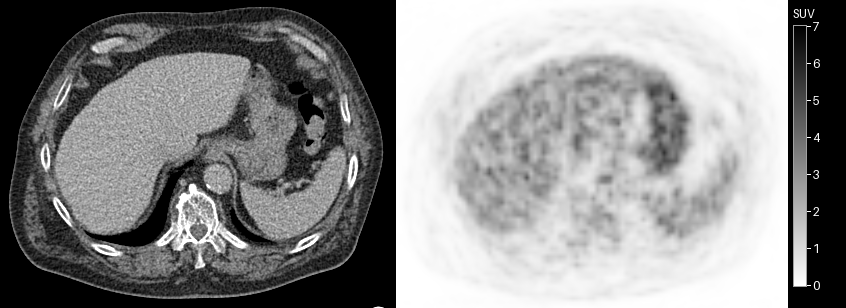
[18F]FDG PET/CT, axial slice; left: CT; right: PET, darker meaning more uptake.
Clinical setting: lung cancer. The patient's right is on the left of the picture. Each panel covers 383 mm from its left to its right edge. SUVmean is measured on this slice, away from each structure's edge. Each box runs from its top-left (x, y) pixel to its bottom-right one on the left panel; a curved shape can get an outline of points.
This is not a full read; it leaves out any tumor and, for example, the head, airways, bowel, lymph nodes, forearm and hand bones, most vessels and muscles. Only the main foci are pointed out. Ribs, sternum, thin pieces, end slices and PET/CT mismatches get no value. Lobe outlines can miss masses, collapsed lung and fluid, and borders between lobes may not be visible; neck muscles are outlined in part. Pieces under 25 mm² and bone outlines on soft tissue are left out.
Lower chest and upper abdomen.
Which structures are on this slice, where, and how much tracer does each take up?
Liver (55, 53) to (249, 233): SUVmean 2.5. Left lower lobe at (232, 213) to (260, 239). Right lower lobe at outline (178, 173) (166, 203) (165, 219) (154, 238) (143, 244) (120, 244) (106, 239) (125, 236) (142, 226) (157, 209) (167, 183). Spleen (240, 146) to (345, 239): SUVmean 2.3, similar to the liver. Stomach, (213, 71) to (296, 181), SUVmean 3.6; in or next to it: peak SUV 5.8 in this picture. The aorta is at (203, 163) to (231, 193), SUVmean 2.1, below the liver. Inferior vena cava: (160, 146) to (180, 161). Left deep back muscles, (204, 248) to (268, 273), SUVmean 0.6. Right deep back muscles (126, 248) to (192, 273): SUVmean 0.8. The vertebrae (parts of two levels) are at (172, 183) to (225, 252) and (195, 256) to (203, 267), SUVmean 1.9. Right ribs: (55, 79) to (71, 107) and (41, 143) to (49, 167) and (53, 197) to (69, 224) and (155, 225) to (175, 246) and (92, 243) to (119, 255). Left ribs at (340, 94) to (349, 121) and (349, 154) to (357, 185) and (220, 226) to (248, 247) and (290, 233) to (320, 252).